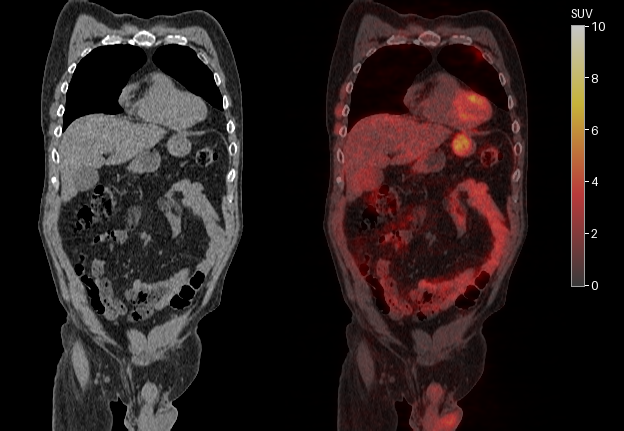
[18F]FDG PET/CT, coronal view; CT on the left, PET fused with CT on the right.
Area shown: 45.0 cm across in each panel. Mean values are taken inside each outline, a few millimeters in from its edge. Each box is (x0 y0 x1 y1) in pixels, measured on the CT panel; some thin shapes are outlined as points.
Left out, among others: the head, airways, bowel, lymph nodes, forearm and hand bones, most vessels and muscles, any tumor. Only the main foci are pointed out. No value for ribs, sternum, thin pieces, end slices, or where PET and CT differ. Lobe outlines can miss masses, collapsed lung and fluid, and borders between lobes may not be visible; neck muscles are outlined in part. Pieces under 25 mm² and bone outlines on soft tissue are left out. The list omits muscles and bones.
The plane lies in the front part of the trunk.
| Structure | Location | Uptake |
|---|---|---|
| gallbladder | (73 167 97 190) | mean SUV 2.4 |
| liver | (59 114 166 200) | mean SUV 2.0 |
| middle lobe of the right lung | (63 84 122 128) | mean SUV 0.4 |
| upper lobe of the left lung | (153 45 221 110) | mean SUV 0.4 |
| upper lobe of the right lung | (68 45 145 89) | mean SUV 0.5 |
| stomach with its contents | (129 148 160 171) and (167 135 190 156) | mean SUV 2.7; in or next to it: SUV up to 6.0 here |
| heart muscle | (170 92 206 125) | mean SUV 3.6 |
| right atrium | (119 84 133 106) | mean SUV 1.1 |
| left ventricle | (181 99 201 117) | mean SUV 3.0 |
| right ventricle | (134 75 189 128) | mean SUV 1.4 |
Focal uptake in the left lung field, in or next to the upper lobe of the left lung, at (191 52 195 57): SUV up to 3.2 here.